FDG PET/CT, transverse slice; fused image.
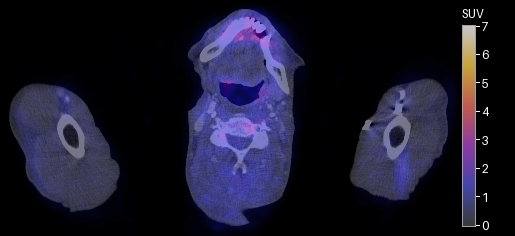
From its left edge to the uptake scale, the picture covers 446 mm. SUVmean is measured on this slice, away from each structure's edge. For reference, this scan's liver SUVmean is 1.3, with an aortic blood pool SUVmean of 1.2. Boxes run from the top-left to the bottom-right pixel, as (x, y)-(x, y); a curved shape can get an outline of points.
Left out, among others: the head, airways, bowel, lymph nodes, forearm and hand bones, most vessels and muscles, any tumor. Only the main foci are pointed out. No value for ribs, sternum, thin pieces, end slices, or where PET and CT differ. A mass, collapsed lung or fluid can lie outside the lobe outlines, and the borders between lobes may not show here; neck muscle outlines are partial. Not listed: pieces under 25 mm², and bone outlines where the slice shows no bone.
Level of the middle cervical spine.
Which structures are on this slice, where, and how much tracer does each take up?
[{"structure": "left humerus", "location": "(383, 109)-(410, 160)", "uptake": "SUVmean 0.4"}, {"structure": "right humerus", "location": "(57, 113)-(84, 159)", "uptake": "SUVmean 0.3"}, {"structure": "cervical vertebrae (parts of two levels)", "location": "(212, 118)-(269, 148) and (212, 130)-(225, 138) and (212, 136)-(225, 144) and (224, 141)-(249, 172)", "uptake": "SUVmean 1.8"}]